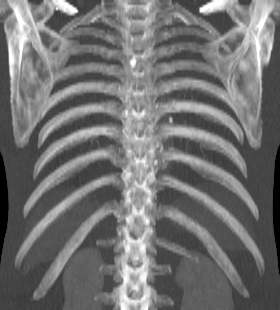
CT, coronal projection of the back half of the rib cage (maximum intensity).
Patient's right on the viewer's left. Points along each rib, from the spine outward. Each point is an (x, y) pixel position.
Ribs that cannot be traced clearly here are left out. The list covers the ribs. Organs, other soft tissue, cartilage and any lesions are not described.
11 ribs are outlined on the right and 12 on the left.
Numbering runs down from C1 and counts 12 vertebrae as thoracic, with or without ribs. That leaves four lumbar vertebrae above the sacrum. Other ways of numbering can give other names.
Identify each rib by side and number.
Right 1st rib: (108, 10) (87, 22)
Left 1st rib: (166, 11) (187, 14)
Right 2nd rib: (108, 20)
Left 2nd rib: (166, 20) (208, 26)
Right 3rd rib: (108, 38) (87, 31)
Left 3rd rib: (166, 34) (187, 30) (208, 36)
Right 4th rib: (109, 52) (88, 48)
Left 4th rib: (167, 50) (188, 46)
Right 5th rib: (109, 69) (88, 66) (67, 72)
Left 5th rib: (167, 68) (188, 64) (209, 69)
Right 6th rib: (108, 87) (88, 86) (67, 93)
Left 6th rib: (167, 85) (188, 83) (208, 88)
Right 7th rib: (108, 107) (88, 108) (67, 117)
Left 7th rib: (167, 106) (188, 105) (209, 112)
Right 8th rib: (110, 131) (89, 132) (68, 142)
Left 8th rib: (168, 129) (188, 132) (210, 140)
Right 9th rib: (110, 152) (89, 157) (68, 169)
Left 9th rib: (168, 154) (189, 160) (210, 171)
Right 10th rib: (110, 178) (89, 186) (67, 202)
Left 10th rib: (168, 180) (189, 190) (208, 202)
Right 11th rib: (108, 208) (86, 227) (64, 255)
Left 11th rib: (166, 210) (186, 221) (206, 238)
Left 12th rib: (164, 244) (185, 252)